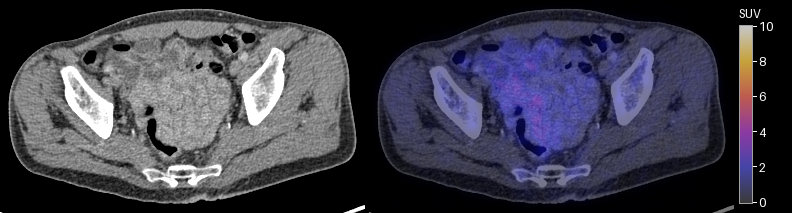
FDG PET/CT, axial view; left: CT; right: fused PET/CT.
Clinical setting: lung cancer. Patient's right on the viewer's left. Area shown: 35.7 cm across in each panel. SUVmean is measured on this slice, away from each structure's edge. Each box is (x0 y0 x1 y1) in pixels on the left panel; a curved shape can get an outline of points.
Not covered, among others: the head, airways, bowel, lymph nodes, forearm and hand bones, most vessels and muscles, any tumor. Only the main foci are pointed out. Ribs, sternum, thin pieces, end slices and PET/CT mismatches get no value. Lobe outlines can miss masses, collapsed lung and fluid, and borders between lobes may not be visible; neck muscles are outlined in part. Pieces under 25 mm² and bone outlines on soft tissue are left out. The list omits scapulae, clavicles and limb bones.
The slice passes through the pelvis.
Left iliac artery: (239 51 247 60). The right iliac artery is at (103 65 113 72). The left iliac vein is at (230 59 241 74). The right iliac vein is at (111 73 121 87). Left gluteus maximus, outline 331,119 336,128 336,141 326,151 280,161 239,180 223,180 225,168 240,156 274,139, mean SUV 0.5. The right gluteus maximus is at outline 30,135 105,164 126,165 146,181 133,184 113,175 45,163 31,152, mean SUV 0.4. Left gluteus medius (273 44 339 132): mean SUV 0.7. The right gluteus medius is at outline 28,71 36,76 45,109 87,147 69,141 50,143 26,130 17,106 16,91 19,79, mean SUV 0.7. Left gluteus minimus (274 48 304 117): mean SUV 0.7. Right gluteus minimus outline 45,67 55,70 62,98 92,134 71,126 51,106 42,89 42,70: mean SUV 0.6. Left iliopsoas muscle, outline 276,30 292,38 286,44 271,47 252,74 246,78 237,77 240,64 265,36, mean SUV 0.8. Right iliopsoas muscle outline 69,53 88,75 99,81 109,82 109,97 100,97 83,80 75,67 60,60: mean SUV 0.7. The left pelvic bone is at (243 47 285 125), mean SUV 1.2. The right pelvic bone is at (60 67 111 139), mean SUV 1.2. Sacrum (143 166 220 186): mean SUV 0.8.